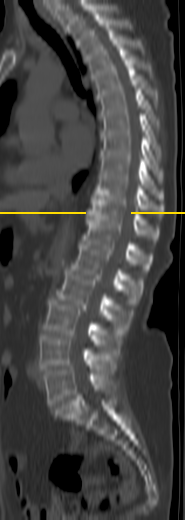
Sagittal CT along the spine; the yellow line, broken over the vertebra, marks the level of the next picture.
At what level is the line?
Level: T11.
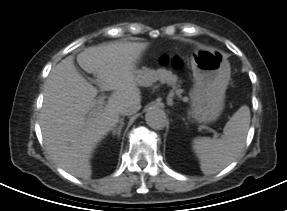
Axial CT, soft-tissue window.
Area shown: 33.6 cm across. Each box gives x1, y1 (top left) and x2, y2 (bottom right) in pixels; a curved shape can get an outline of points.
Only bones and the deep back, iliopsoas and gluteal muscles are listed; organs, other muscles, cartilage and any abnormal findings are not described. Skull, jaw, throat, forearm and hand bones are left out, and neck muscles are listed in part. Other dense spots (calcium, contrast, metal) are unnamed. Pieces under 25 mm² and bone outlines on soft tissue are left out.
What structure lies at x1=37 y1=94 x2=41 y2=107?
Right 8th rib.
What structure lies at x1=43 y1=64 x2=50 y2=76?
Right 7th rib.
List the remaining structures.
Left 9th rib: x1=247 y1=128 x2=253 y2=145
Left 10th rib: x1=218 y1=163 x2=235 y2=176
Left 8th rib: x1=252 y1=97 x2=257 y2=109
Right 10th rib: x1=58 y1=169 x2=80 y2=183
Part of T10: x1=137 y1=179 x2=147 y2=192
Left 11th rib: x1=158 y1=159 x2=186 y2=179
Right deep back muscles: x1=99 y1=174 x2=138 y2=192
Right 11th rib: x1=115 y1=164 x2=124 y2=175
Right 6th rib: x1=63 y1=44 x2=76 y2=53
Left 6th rib: x1=227 y1=42 x2=241 y2=55
Right 9th rib: x1=35 y1=124 x2=41 y2=144
Left deep back muscles: x1=147 y1=175 x2=189 y2=191
Left 7th rib: x1=249 y1=71 x2=255 y2=82
T11 vertebra: x1=126 y1=131 x2=158 y2=174